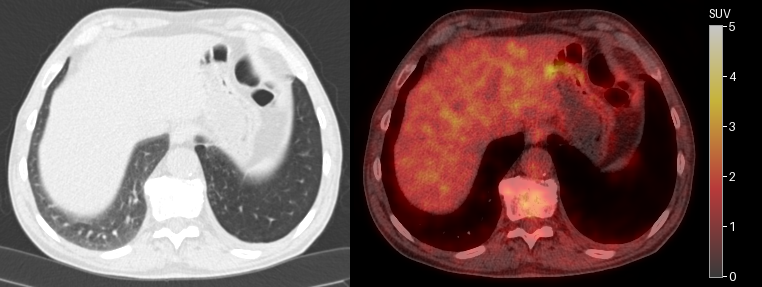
18F-FDG PET/CT, transverse slice (lung window); left: CT; right: fused PET/CT.
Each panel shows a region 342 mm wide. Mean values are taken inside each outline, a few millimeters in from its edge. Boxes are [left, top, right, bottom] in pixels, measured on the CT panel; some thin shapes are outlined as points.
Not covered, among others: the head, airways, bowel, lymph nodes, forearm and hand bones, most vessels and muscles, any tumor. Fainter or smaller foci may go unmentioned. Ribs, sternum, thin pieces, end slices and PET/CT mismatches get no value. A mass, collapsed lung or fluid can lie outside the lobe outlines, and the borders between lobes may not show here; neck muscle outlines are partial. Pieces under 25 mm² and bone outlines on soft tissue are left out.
Lower chest and upper abdomen.
Liver [39, 34, 220, 211]: mean SUV 1.9. Lower lobe of the left lung [195, 77, 322, 242]: mean SUV 0.2. Lower lobe of the right lung, outline 67,59 65,76 49,99 45,127 37,146 38,178 53,205 79,217 91,217 105,211 121,187 136,145 168,134 168,150 143,183 146,210 142,224 134,238 111,250 81,247 58,235 39,213 27,175 30,139 39,108 47,88, mean SUV 0.5. Spleen at [249, 157, 275, 173]. Stomach with its contents, [198, 42, 262, 162], mean SUV 1.2. Aorta [166, 148, 198, 176]: mean SUV 1.4. IVC, [138, 123, 165, 136], mean SUV 1.6. Left paraspinal muscles, [183, 239, 232, 265], mean SUV 1.1. The right paraspinal muscles are at [124, 240, 171, 265], mean SUV 0.8. Vertebra, [144, 177, 202, 219] and [153, 229, 197, 248], mean SUV 1.8. Right ribs: [42, 65, 61, 85] and [27, 109, 37, 128] and [19, 157, 26, 178] and [36, 214, 57, 239] and [101, 246, 129, 258]. Left ribs at [316, 108, 325, 127] and [323, 152, 329, 173] and [295, 209, 314, 236] and [232, 249, 260, 258].